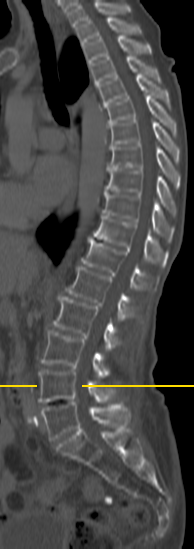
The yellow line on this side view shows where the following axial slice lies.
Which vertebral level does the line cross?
Level: L4.
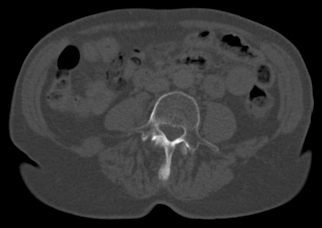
CT, axial slice, bone window.
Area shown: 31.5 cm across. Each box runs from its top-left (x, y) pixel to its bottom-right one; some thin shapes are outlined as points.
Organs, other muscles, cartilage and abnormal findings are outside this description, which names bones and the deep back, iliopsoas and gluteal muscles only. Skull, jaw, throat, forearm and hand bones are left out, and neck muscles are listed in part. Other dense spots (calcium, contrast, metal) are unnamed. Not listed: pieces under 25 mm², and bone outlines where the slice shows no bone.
On this slice:
Part of L3: (181, 147) to (186, 153)
L4: outline (172, 91) (182, 91) (196, 101) (199, 110) (197, 133) (216, 145) (217, 150) (198, 144) (192, 152) (180, 141) (169, 159) (168, 178) (163, 180) (164, 147) (159, 141) (152, 140) (151, 135) (143, 140) (135, 128) (145, 125) (157, 99)
Left paraspinal muscles: (174, 154) to (231, 198)
Right paraspinal muscles: (101, 144) to (157, 195)
Left psoas muscle: (206, 102) to (233, 140)
Right psoas muscle: (104, 94) to (145, 130)